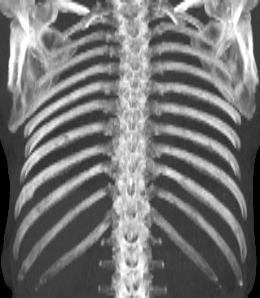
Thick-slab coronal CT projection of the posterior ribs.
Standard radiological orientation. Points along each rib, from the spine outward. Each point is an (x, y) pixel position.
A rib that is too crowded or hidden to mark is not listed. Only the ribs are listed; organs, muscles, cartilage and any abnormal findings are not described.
Right 1st rib: (99, 10) (82, 28)
Right 2nd rib: (101, 20)
Right 3rd rib: (103, 35) (84, 41)
Right 4th rib: (105, 49) (85, 56) (64, 68)
Right 5th rib: (106, 68) (84, 74) (62, 85)
Right 6th rib: (104, 87) (83, 92) (61, 103)
Right 7th rib: (103, 104) (82, 110) (60, 120)
Right 8th rib: (102, 126) (81, 132) (60, 141)
Right 9th rib: (102, 148) (81, 155) (60, 167)
Right 10th rib: (102, 167) (81, 179) (59, 193)
Right 11th rib: (101, 193) (80, 207) (60, 224)
Right 12th rib: (101, 227) (81, 247) (60, 262)
Left 1st rib: (157, 4) (180, 22)
Left 2nd rib: (158, 15) (180, 12) (201, 26)
Left 3rd rib: (161, 28) (183, 31)
Left 4th rib: (164, 47) (185, 49)
Left 5th rib: (164, 66) (185, 68) (205, 77)
Left 6th rib: (162, 88) (183, 89) (204, 95)
Left 7th rib: (161, 107) (182, 109) (202, 117)
Left 8th rib: (160, 128) (181, 132) (202, 140)
Left 9th rib: (160, 149) (181, 154) (202, 166)
Left 10th rib: (160, 168) (181, 179) (201, 194)
Left 11th rib: (159, 192) (180, 203) (201, 221)
Left 12th rib: (160, 220) (181, 242) (202, 263)